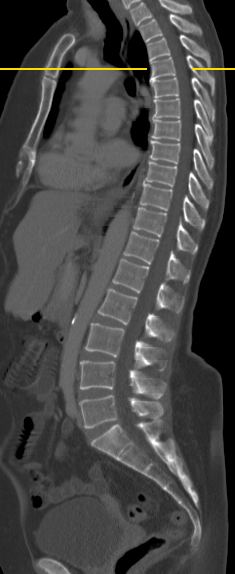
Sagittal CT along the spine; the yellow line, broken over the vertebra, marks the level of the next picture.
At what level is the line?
Level: T4.
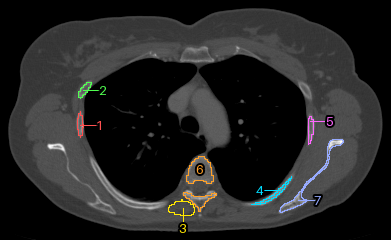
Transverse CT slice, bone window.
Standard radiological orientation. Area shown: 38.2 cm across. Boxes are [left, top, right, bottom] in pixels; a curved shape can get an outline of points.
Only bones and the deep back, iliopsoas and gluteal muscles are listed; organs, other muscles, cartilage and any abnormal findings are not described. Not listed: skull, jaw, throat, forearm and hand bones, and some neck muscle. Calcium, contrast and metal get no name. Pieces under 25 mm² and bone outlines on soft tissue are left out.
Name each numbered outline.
1: right rib 4
2: right rib 3
3: right paraspinal muscles
4: left rib 5
5: left rib 4
6: T4
7: left scapula
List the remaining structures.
Left rib 2: [237, 47, 260, 60]
Left rib 3: [298, 82, 311, 100]
Right rib 2: [136, 52, 151, 60]
Right rib 5: outline 91,158 103,177 120,195 137,202 165,203 151,209 121,203 101,183
Sternum: [180, 47, 213, 62]
Right scapula: outline 56,142 64,146 69,169 104,202 111,205 113,213 88,203 94,199 91,190 67,170 65,155 60,150 48,148 49,143
Left paraspinal muscles: [205, 199, 230, 215]